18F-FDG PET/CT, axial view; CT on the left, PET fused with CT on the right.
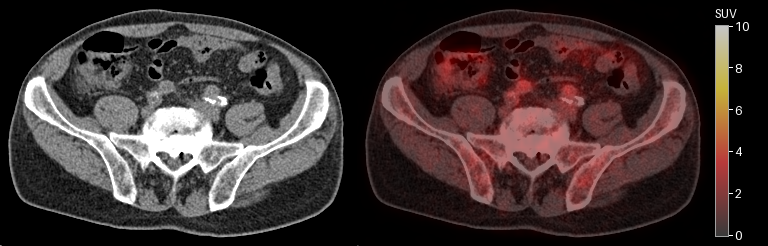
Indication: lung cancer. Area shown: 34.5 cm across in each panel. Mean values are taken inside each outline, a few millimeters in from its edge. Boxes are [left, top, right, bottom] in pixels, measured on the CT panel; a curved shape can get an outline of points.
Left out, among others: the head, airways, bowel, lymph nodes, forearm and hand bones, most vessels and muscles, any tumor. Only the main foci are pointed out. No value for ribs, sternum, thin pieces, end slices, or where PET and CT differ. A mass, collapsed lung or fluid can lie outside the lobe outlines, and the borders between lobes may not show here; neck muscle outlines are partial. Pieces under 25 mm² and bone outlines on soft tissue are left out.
Pelvic level.
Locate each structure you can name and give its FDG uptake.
[{"structure": "left iliac artery", "location": "[205, 85, 227, 107]", "uptake": "SUVmean 2.6"}, {"structure": "right iliac artery", "location": "[148, 80, 173, 104]", "uptake": "SUVmean 2.7"}, {"structure": "left iliac vein", "location": "[191, 102, 219, 121]", "uptake": "SUVmean 1.9"}, {"structure": "right iliac vein", "location": "[140, 105, 153, 116]"}, {"structure": "left deep back muscles", "location": "[179, 180, 204, 215]", "uptake": "SUVmean 0.8"}, {"structure": "right deep back muscles", "location": "[139, 175, 167, 210]", "uptake": "SUVmean 0.7"}, {"structure": "left gluteus maximus", "location": "[245, 192, 267, 204]"}, {"structure": "left gluteus medius", "location": "outline 328,122 332,123 329,142 309,167 259,190 246,190 246,177 260,162 299,145", "uptake": "SUVmean 0.9"}, {"structure": "right gluteus medius", "location": "outline 26,114 35,115 98,155 104,163 107,181 104,184 88,181 49,156 34,138", "uptake": "SUVmean 1.1"}, {"structure": "left iliopsoas", "location": "[226, 91, 304, 142]", "uptake": "SUVmean 1.1"}, {"structure": "right iliopsoas", "location": "[54, 95, 135, 130]", "uptake": "SUVmean 1.2"}, {"structure": "left ilium", "location": "outline 308,79 318,80 327,89 326,116 319,127 256,158 239,180 232,202 224,208 211,210 208,200 219,171 246,146 270,143 293,127 307,98 305,82", "uptake": "SUVmean 1.8"}, {"structure": "right ilium", "location": "outline 36,75 44,77 48,96 65,119 77,128 105,135 110,140 132,174 136,191 133,204 114,196 105,160 93,145 40,118 26,105 26,85", "uptake": "SUVmean 1.6"}, {"structure": "sacrum", "location": "[109, 126, 242, 184]", "uptake": "SUVmean 1.8"}, {"structure": "vertebra", "location": "[156, 108, 192, 125]"}]